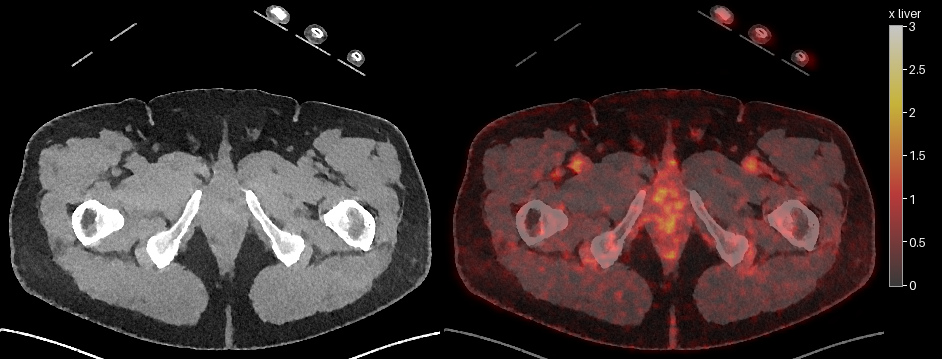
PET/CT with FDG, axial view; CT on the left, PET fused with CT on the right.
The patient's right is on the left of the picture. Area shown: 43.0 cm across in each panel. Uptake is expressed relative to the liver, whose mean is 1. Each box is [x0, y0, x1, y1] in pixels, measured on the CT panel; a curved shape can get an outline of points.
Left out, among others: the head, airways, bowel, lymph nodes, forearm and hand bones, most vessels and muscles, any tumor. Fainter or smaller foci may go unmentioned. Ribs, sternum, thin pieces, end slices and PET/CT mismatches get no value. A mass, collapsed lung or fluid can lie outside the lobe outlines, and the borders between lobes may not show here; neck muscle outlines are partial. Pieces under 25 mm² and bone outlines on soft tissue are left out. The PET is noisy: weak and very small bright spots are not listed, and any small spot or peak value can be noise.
The slice passes through the pelvis.
| Structure | Location | Uptake |
|---|---|---|
| left gluteus maximus | [254, 255, 385, 320] | mean uptake 0.3 times the liver's |
| right gluteus maximus | [62, 250, 204, 322] | mean uptake 0.3 times the liver's |
| left iliopsoas | [326, 184, 341, 200] | - |
| left inferior pubic (ischiopubic) ramus and ischium | outline 247,191 257,197 276,228 303,240 302,251 291,265 284,264 276,256 269,237 247,204 | mean uptake 0.4 times the liver's |
| right inferior pubic (ischiopubic) ramus and ischium | outline 195,192 200,192 196,211 171,261 158,267 147,251 149,240 168,231 178,221 | mean uptake 0.5 times the liver's |
| left femur | [322, 199, 375, 248] | mean uptake 0.4 times the liver's |
| right femur | [72, 199, 123, 244] | mean uptake 0.4 times the liver's |